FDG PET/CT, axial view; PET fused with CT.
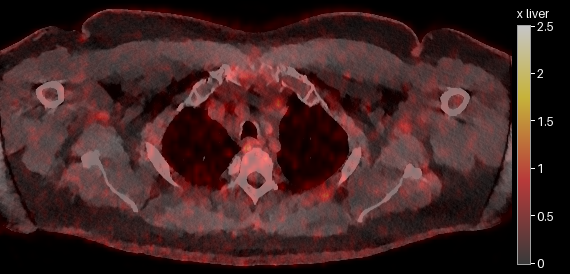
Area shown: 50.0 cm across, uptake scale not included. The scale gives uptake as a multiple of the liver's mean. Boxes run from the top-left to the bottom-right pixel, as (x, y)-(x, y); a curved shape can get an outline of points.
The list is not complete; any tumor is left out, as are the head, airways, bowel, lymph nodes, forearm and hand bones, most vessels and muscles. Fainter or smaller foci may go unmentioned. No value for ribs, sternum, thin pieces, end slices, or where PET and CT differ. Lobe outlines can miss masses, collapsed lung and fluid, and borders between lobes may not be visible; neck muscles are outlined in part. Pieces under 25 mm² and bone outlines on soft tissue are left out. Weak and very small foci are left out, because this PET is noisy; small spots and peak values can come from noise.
The slice passes through the thoracic inlet.
The left upper lobe is at (278, 105)-(349, 188), mean uptake 0.2 times the liver's. The right upper lobe is at (161, 106)-(238, 185), mean uptake 0.3 times the liver's. The left deep back muscles are at (258, 193)-(293, 225), mean uptake 0.2 times the liver's. The right deep back muscles are at (214, 190)-(250, 222), mean uptake 0.3 times the liver's. The left humerus is at (441, 86)-(470, 114), mean uptake 0.4 times the liver's. Right humerus, (35, 80)-(63, 107), mean uptake 0.3 times the liver's. Left scapula at outline (408, 164) (420, 169) (421, 176) (418, 179) (410, 177) (405, 179) (389, 199) (368, 211) (363, 219) (359, 220) (365, 209) (380, 203) (396, 188). Right scapula at outline (89, 152) (94, 152) (99, 157) (111, 187) (128, 197) (137, 210) (133, 211) (128, 202) (110, 190) (103, 174) (97, 168) (84, 167) (81, 155). Sternum at (224, 62)-(279, 83). Vertebra, (229, 149)-(277, 205), mean uptake 0.6 times the liver's. Right ribs: outline (221, 67) (223, 73) (219, 80) (212, 81) (213, 88) (200, 90) (208, 93) (207, 97) (197, 105) (183, 105) (178, 111) (178, 106) (188, 97) (192, 87) and outline (146, 141) (160, 153) (165, 161) (168, 175) (176, 185) (164, 179) (155, 168) (147, 154) and (228, 158)-(239, 172). Left ribs at outline (284, 66) (307, 76) (327, 108) (319, 100) (311, 105) (304, 103) (297, 95) (297, 88) (281, 75) (280, 68) and (340, 147)-(360, 182).